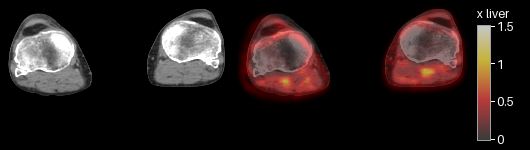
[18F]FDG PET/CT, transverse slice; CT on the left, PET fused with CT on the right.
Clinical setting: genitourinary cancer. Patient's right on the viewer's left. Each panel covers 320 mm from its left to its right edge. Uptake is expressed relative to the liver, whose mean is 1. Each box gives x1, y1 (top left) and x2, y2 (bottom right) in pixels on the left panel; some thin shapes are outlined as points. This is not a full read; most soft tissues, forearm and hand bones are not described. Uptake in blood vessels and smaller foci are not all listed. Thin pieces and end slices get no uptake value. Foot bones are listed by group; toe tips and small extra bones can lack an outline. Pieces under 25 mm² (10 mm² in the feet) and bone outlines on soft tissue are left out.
Knee region.
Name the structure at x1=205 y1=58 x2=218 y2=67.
Left fibula.
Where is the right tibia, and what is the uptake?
At x1=15 y1=30 x2=74 y2=72; mean uptake 0.2 times the liver's.
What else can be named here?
Left tibia: x1=162 y1=21 x2=220 y2=62; mean uptake 0.1 times the liver's
Right fibula: x1=15 y1=67 x2=27 y2=75